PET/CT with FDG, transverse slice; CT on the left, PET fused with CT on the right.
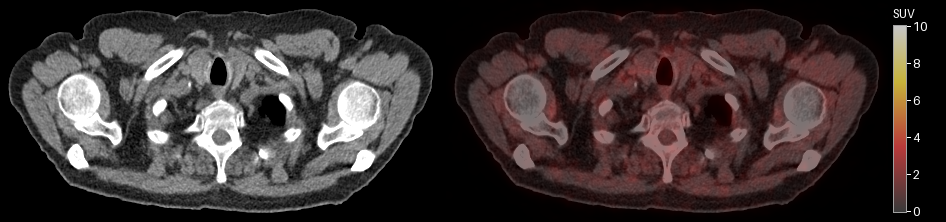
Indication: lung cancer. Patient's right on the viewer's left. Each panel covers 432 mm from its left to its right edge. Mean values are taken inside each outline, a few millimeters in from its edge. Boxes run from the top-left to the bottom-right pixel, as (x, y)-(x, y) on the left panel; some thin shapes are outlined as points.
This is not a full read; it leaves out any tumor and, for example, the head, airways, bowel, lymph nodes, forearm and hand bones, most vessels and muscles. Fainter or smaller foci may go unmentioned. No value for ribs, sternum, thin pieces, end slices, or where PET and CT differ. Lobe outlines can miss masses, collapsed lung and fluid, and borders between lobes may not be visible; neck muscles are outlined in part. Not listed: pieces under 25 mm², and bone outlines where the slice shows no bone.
Lower neck and top of the chest.
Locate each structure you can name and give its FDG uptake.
[{"structure": "left upper lobe", "location": "(263, 98)-(284, 123)"}, {"structure": "left thyroid lobe", "location": "(232, 62)-(245, 89)"}, {"structure": "right thyroid lobe", "location": "(191, 62)-(204, 84)"}, {"structure": "left deep back muscles", "location": "(228, 150)-(256, 178)", "uptake": "SUVmean 1.2"}, {"structure": "right deep back muscles", "location": "(180, 149)-(215, 181)", "uptake": "SUVmean 1.0"}, {"structure": "left clavicle", "location": "(254, 49)-(289, 77)", "uptake": "SUVmean 0.7"}, {"structure": "right clavicle", "location": "outline (177, 49) (182, 50) (181, 56) (157, 76) (145, 82) (144, 77) (149, 68)", "uptake": "SUVmean 0.6"}, {"structure": "left humerus", "location": "(337, 82)-(381, 130)", "uptake": "SUVmean 0.4"}, {"structure": "right humerus", "location": "(57, 74)-(100, 122)", "uptake": "SUVmean 0.3"}, {"structure": "left scapula", "location": "(318, 120)-(364, 148) and (352, 150)-(374, 171)", "uptake": "SUVmean 0.7"}, {"structure": "right scapula", "location": "(72, 113)-(121, 143) and (67, 144)-(87, 168)", "uptake": "SUVmean 0.5"}, {"structure": "vertebrae (parts of two levels)", "location": "(202, 101)-(235, 115) and outline (231, 116) (241, 144) (225, 159) (222, 167) (225, 180) (217, 181) (219, 167) (216, 158) (193, 139) (202, 134) (208, 119) (216, 121)", "uptake": "SUVmean 1.3"}, {"structure": "right ribs", "location": "(153, 100)-(166, 115) and (187, 117)-(201, 130) and (148, 130)-(168, 143)"}, {"structure": "left ribs", "location": "(279, 93)-(292, 109) and (238, 114)-(244, 126) and (284, 129)-(300, 141) and (259, 150)-(268, 157)"}]